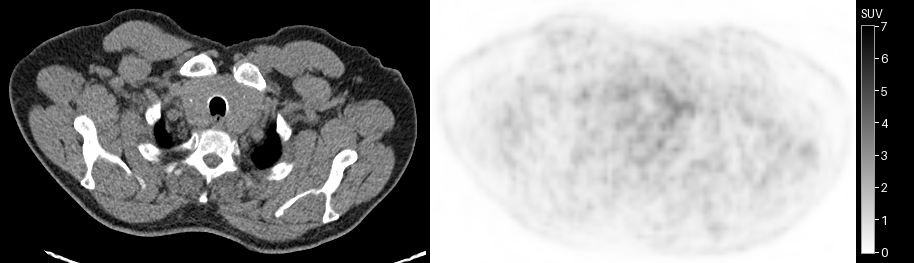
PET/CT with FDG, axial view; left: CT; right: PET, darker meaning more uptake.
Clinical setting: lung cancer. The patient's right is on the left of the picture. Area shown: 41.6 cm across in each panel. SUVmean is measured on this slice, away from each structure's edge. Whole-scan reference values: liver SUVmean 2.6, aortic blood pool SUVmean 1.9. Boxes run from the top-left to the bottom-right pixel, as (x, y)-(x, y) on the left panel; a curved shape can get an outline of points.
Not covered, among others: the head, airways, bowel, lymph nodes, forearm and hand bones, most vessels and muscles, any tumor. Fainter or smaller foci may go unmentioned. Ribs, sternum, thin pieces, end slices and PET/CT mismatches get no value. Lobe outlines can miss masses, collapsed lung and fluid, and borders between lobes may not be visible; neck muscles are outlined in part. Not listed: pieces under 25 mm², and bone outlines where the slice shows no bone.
The slice passes through the thoracic inlet.
Anatomy and uptake:
Left upper lobe: (253, 129)-(279, 167)
Right upper lobe: (156, 123)-(170, 145)
Left thyroid lobe: (215, 85)-(238, 125); SUVmean 2.1, below the liver
Right thyroid lobe: (187, 90)-(214, 123); SUVmean 1.7, below the liver
Left deep back muscles: (211, 176)-(244, 205); SUVmean 1.0
Right deep back muscles: (168, 169)-(201, 198); SUVmean 1.1
Left clavicle: (234, 63)-(265, 90); SUVmean 1.4
Right clavicle: (180, 55)-(214, 76); SUVmean 1.4
Left scapula: outline (346, 148) (354, 150) (357, 158) (343, 170) (340, 184) (331, 196) (330, 204) (336, 218) (323, 221) (326, 197) (323, 193) (312, 192) (299, 197) (277, 215) (278, 209) (290, 199) (320, 188) (329, 175) (335, 156); SUVmean 1.2
Right scapula: outline (81, 115) (92, 120) (101, 145) (125, 164) (129, 174) (117, 162) (97, 158) (90, 172) (94, 186) (88, 188) (81, 183) (86, 173) (84, 139) (74, 127) (74, 120) and (136, 176)-(145, 188); SUVmean 1.1
Vertebrae (parts of two levels): (185, 132)-(236, 181) and (200, 193)-(205, 201); SUVmean 1.6
Right ribs: (146, 106)-(159, 125) and (183, 137)-(194, 148) and (140, 145)-(160, 160)
Left ribs: (277, 117)-(290, 141) and (268, 165)-(289, 178)